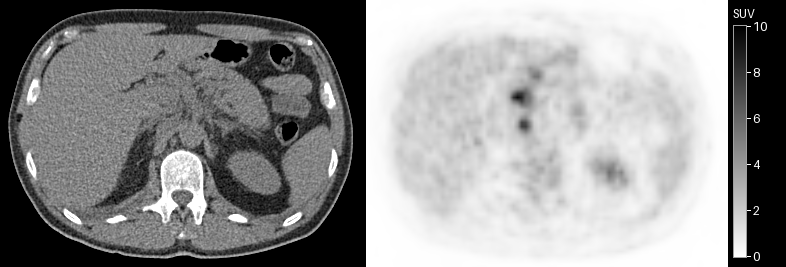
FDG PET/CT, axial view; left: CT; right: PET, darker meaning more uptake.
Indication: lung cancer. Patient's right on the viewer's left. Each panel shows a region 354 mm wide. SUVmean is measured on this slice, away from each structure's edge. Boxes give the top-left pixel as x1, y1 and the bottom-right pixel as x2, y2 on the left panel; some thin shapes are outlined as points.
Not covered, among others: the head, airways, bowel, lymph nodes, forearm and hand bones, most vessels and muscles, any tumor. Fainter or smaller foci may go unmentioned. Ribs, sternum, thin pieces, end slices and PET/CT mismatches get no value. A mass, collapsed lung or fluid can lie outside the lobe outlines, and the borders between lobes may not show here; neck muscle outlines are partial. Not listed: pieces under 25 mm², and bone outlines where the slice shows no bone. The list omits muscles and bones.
Abdominal level.
Structures:
Left adrenal gland: x1=217 y1=120 x2=239 y2=136
Right adrenal gland: x1=137 y1=122 x2=152 y2=134
Left kidney: x1=227 y1=151 x2=280 y2=193; SUVmean about 2.8, above the liver
Liver: x1=33 y1=32 x2=216 y2=208; SUVmean about 1.9
Pancreas: x1=193 y1=69 x2=268 y2=128; SUVmean about 1.4, below the liver
Spleen: x1=283 y1=125 x2=329 y2=204; SUVmean about 2.0, similar to the liver
Stomach: x1=184 y1=37 x2=251 y2=73; SUVmean about 1.2, below the liver
Aorta: x1=178 y1=122 x2=203 y2=147; SUVmean about 1.5, below the liver
Inferior vena cava: x1=141 y1=102 x2=166 y2=121
Portal and splenic vein: x1=120 y1=85 x2=166 y2=99 and x1=213 y1=92 x2=232 y2=114
On PET there is increased uptake at x1=234 y1=163 x2=256 y2=180, in or next to the left kidney (peak SUV 5.6 in this picture).
A focus of increased uptake lies at the edge of the portal and splenic vein, at x1=144 y1=86 x2=166 y2=107; peak SUV 9.5 in this picture.
There is also increased uptake at x1=152 y1=116 x2=165 y2=133 and x1=164 y1=68 x2=175 y2=80 (brightest of these: peak SUV 7.5 in this picture).